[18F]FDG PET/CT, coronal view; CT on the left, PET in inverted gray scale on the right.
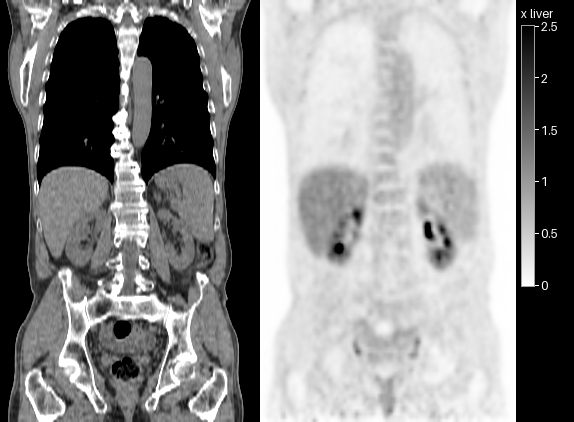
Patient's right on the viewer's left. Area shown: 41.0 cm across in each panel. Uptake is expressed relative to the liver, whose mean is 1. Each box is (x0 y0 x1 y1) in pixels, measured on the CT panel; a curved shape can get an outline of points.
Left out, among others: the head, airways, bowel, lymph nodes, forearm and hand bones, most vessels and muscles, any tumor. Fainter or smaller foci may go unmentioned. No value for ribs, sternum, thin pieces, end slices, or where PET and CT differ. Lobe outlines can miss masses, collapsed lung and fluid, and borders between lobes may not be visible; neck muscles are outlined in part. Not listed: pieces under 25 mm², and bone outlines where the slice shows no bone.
The plane lies in the back part of the trunk.
| Structure | Location | Uptake |
|---|---|---|
| left adrenal gland | (154 194 157 199) | - |
| left kidney | (165 219 194 271) and (158 209 171 218) | mean uptake 1.5 times the liver's |
| right kidney | (66 209 104 265) | mean uptake 1.6 times the liver's |
| liver | (39 169 107 258) | here 1.0 times the whole liver's mean |
| left lower lobe | (142 69 215 180) | mean uptake 0.3 times the liver's |
| right lower lobe | (37 69 118 180) | mean uptake 0.2 times the liver's |
| left upper lobe | (138 16 200 74) | mean uptake 0.2 times the liver's |
| right upper lobe | (45 19 117 90) | mean uptake 0.2 times the liver's |
| spleen | (171 166 213 243) | mean uptake 0.7 times the liver's |
| stomach | (155 169 177 187) | mean uptake 0.8 times the liver's |
| aorta | (132 56 151 146) | mean uptake 0.7 times the liver's |
| left deep back muscles | (134 0 145 5) | - |
| right deep back muscles | (104 0 119 5) | - |
| left gluteus medius | (198 288 231 365) | mean uptake 0.3 times the liver's |
| right gluteus medius | (23 278 60 371) | mean uptake 0.3 times the liver's |
| left gluteus minimus | (189 316 208 365) | mean uptake 0.3 times the liver's |
| right gluteus minimus | outline 63,322 66,325 66,337 63,341 63,346 55,362 52,365 47,365 46,368 44,363 58,343 | - |
| left psoas | (149 213 168 277) | mean uptake 0.2 times the liver's |
| left iliopsoas | (173 291 195 305) | - |
| right psoas | (92 213 110 268) | mean uptake 0.3 times the liver's |
| right iliacus | (75 284 79 296) | - |
| left ilium, acetabulum and ischium | outline 197,272 205,275 207,283 205,284 202,299 195,306 189,325 189,337 196,356 196,362 192,362 191,365 183,365 182,368 178,369 180,380 177,387 172,387 171,390 165,390 164,393 161,393 155,408 148,412 145,403 151,394 156,393 158,378 169,343 165,324 169,309 172,309 172,312 177,313 179,316 180,313 187,313 193,303 199,299 200,288 | mean uptake 0.3 times the liver's |
| right ilium, acetabulum and ischium | outline 61,269 68,269 70,272 68,296 71,302 81,303 83,297 86,300 85,315 88,327 85,331 83,343 93,372 94,387 101,399 106,403 105,412 96,412 86,391 75,387 75,384 72,383 69,375 59,362 61,350 67,340 69,327 67,306 63,296 62,284 58,277 58,272 | mean uptake 0.3 times the liver's |
| sacrum | (86 288 166 324) | mean uptake 0.5 times the liver's |
| left clavicle | (172 0 177 2) | - |
| right clavicle | (74 0 81 2) | - |
| left femur | (189 369 226 421) and (174 359 195 380) | mean uptake 0.1 times the liver's |
| right femur | (25 372 64 421) and (62 366 73 377) | mean uptake 0.2 times the liver's |
| left humerus | (201 0 229 15) | mean uptake 0.1 times the liver's |
| right humerus | (23 0 52 15) | mean uptake 0.2 times the liver's |
| left scapula | (198 3 221 37) and (222 69 230 105) and (184 0 191 8) | mean uptake 0.3 times the liver's |
| right scapula | (20 44 36 105) and (31 9 50 30) and (62 0 67 2) | mean uptake 0.4 times the liver's |
| vertebrae (parts of 14 levels) | (117 0 135 12) and (103 6 121 21) and (132 6 150 21) and (118 31 138 46) and (119 47 136 62) and (121 63 131 74) and (122 75 127 80) and (119 134 128 143) and (123 147 128 149) and (118 153 134 168) and (116 169 137 187) and (113 188 145 208) and (114 209 148 230) and (114 231 147 246) and (106 253 121 268) and (139 256 148 268) and (98 272 123 287) and (136 275 153 290) | mean uptake 0.6 times the liver's |
| right ribs | (78 6 102 15) and (59 22 65 30) and (115 25 117 33) and (50 38 57 46) and (45 56 51 65) and (42 72 48 80) and (39 94 44 105) and (38 116 42 130) and (34 144 38 162) and (34 181 38 193) and (37 222 41 230) | - |
| left ribs | (150 6 177 21) and (138 25 142 33) and (188 28 195 37) and (197 47 203 55) and (200 66 207 74) and (203 84 209 90) and (208 100 214 112) and (210 122 215 137) and (213 150 217 162) and (214 181 218 193) and (214 219 219 227) | - |
Increased uptake in or close to the left kidney lies at (165 222 172 237), (178 253 180 258) and (184 238 189 246); brightest of these: peak over 2.5 x liver, where the scale ends. On PET there is increased uptake at (73 244 83 252) and (94 209 99 218), in or next to the right kidney (highest among them: peak over 2.5 x liver, where the scale ends).